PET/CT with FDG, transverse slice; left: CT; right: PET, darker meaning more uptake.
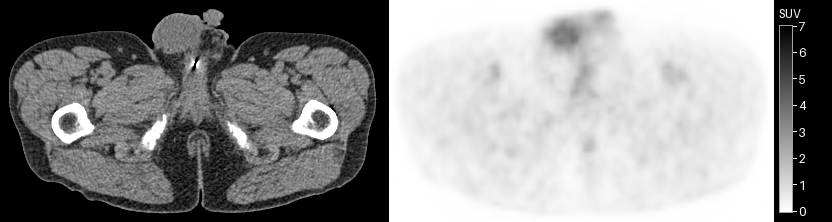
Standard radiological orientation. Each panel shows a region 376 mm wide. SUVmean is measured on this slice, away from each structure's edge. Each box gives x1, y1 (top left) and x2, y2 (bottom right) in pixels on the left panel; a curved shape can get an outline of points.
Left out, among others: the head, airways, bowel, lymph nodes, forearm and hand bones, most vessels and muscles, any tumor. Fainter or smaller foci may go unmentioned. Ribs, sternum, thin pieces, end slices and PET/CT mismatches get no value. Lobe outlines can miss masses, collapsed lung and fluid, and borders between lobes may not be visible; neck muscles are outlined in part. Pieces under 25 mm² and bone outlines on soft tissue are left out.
Pelvic level.
| Structure | Location | Uptake |
|---|---|---|
| left gluteus maximus | x1=232 y1=148 x2=339 y2=201 | SUVmean about 0.6 |
| right gluteus maximus | x1=52 y1=151 x2=168 y2=201 | SUVmean about 0.6 |
| left inferior pubic (ischiopubic) ramus and ischium | x1=228 y1=122 x2=248 y2=147 | - |
| right inferior pubic (ischiopubic) ramus and ischium | x1=143 y1=114 x2=165 y2=148 | - |
| left femur | x1=293 y1=99 x2=337 y2=138 | SUVmean about 0.8 |
| right femur | x1=51 y1=102 x2=92 y2=142 | SUVmean about 0.9 |